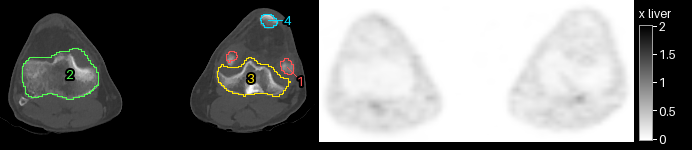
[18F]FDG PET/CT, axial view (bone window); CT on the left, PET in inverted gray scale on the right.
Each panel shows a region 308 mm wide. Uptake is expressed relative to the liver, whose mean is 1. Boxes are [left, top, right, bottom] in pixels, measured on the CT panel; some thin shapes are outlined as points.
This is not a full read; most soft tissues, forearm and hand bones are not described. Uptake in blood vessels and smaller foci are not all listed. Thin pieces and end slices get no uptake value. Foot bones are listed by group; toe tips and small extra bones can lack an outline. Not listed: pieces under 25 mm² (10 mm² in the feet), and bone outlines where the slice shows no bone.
Level of the knees.
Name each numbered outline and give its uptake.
1: left femur
2: right tibia, mean uptake 0.1 times the liver's
3: left tibia, mean uptake 0.1 times the liver's
4: left patella
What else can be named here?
Right fibula: [19, 95, 31, 105]